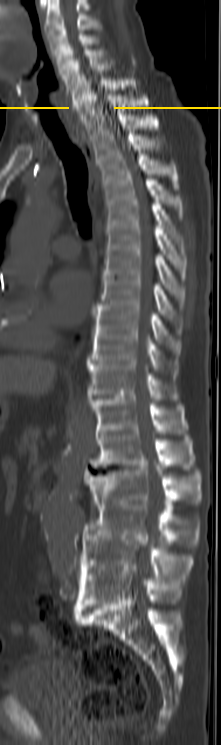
The yellow line on this side view shows where the following axial slice lies.
The line runs through the body of C7.
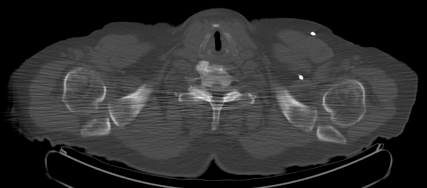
Transverse CT slice, bone window.
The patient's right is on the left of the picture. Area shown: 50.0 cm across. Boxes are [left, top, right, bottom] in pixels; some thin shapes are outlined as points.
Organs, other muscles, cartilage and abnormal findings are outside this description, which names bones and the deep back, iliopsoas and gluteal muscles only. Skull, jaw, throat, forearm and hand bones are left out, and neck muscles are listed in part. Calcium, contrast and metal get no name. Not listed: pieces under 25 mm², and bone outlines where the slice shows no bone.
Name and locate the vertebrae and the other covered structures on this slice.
The part of C6 is at [200, 61, 207, 65]. C7 vertebra: [185, 65, 235, 89] and outline 203,97 211,98 215,101 223,97 235,99 222,103 214,129 212,129 213,110 210,103 202,99. The part of T1 is at [178, 87, 211, 101] and [225, 92, 253, 104]. Left clavicle at [276, 88, 316, 129]. Right clavicle: [109, 85, 150, 125]. Left humerus at [322, 79, 365, 126]. Right humerus: [62, 67, 106, 114]. The left scapula is at [316, 111, 345, 142]. Right scapula at [82, 103, 110, 135]. The left deep back muscles (part) are at [222, 106, 243, 132]. The right deep back muscles (part) are at [184, 104, 208, 129].